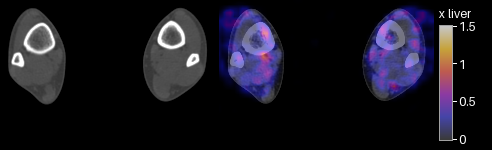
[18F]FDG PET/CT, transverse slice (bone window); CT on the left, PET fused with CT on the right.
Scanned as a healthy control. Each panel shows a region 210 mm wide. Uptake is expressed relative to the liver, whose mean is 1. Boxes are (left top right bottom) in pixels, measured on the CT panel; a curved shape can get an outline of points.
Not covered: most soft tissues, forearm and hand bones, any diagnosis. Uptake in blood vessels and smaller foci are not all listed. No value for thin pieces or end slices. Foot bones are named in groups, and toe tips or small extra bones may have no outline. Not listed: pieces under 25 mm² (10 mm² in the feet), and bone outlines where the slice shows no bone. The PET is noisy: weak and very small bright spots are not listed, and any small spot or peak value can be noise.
Lower legs.
| Structure | Location | Uptake |
|---|---|---|
| left fibula | (186 52 199 67) | - |
| right fibula | (11 51 24 67) | - |
| left tibia | (157 20 185 50) | mean uptake 0.3 times the liver's |
| right tibia | (23 22 55 56) | mean uptake 0.3 times the liver's |